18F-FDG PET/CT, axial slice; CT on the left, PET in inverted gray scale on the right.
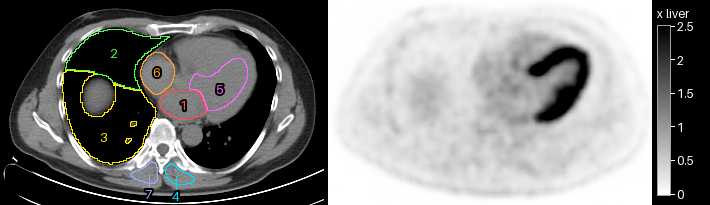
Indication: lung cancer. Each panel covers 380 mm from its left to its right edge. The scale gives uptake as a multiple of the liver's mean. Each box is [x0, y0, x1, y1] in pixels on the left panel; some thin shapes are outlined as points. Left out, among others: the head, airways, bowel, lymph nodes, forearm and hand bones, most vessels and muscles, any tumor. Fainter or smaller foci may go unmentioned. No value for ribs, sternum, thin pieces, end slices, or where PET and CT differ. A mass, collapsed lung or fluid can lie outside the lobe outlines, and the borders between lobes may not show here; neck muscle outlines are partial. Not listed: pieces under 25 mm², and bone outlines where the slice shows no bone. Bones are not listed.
Lower chest and upper abdomen.
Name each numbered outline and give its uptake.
1: left atrium, mean uptake 0.8 times the liver's
2: right middle lobe, mean uptake 0.2 times the liver's
3: right lower lobe, mean uptake 0.4 times the liver's
4: left deep back muscles, mean uptake 0.3 times the liver's
5: left ventricle, mean uptake 1.2 times the liver's
6: right atrium, mean uptake 0.8 times the liver's
7: right deep back muscles, mean uptake 0.3 times the liver's
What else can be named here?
Liver: [88, 81, 109, 108]
Left lower lobe: [185, 97, 271, 167]; mean uptake 0.4 times the liver's
Left upper lobe: outline 236,31 252,36 270,57 276,79 272,96 250,101 262,79 262,55
Myocardium: outline 235,50 244,51 253,59 256,68 255,81 244,102 233,113 213,119 207,112 224,108 243,89 248,78 247,64 243,58 234,57 209,75 200,74 196,70 215,57; over 2.5 x liver, where the scale ends
Right ventricle: [173, 37, 235, 69]; mean uptake 0.9 times the liver's
Aorta: [181, 125, 202, 146]; mean uptake 0.7 times the liver's